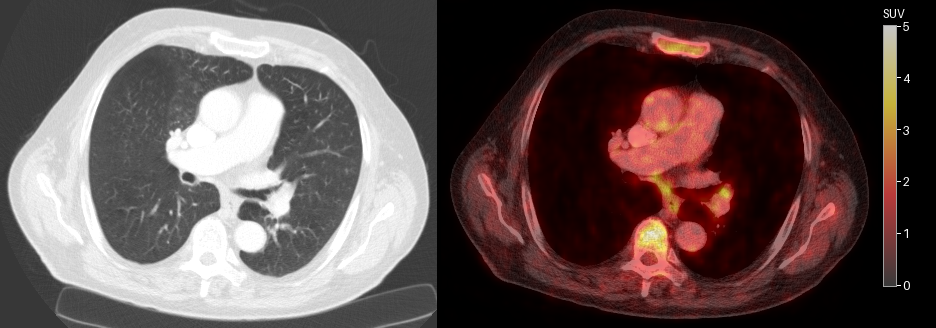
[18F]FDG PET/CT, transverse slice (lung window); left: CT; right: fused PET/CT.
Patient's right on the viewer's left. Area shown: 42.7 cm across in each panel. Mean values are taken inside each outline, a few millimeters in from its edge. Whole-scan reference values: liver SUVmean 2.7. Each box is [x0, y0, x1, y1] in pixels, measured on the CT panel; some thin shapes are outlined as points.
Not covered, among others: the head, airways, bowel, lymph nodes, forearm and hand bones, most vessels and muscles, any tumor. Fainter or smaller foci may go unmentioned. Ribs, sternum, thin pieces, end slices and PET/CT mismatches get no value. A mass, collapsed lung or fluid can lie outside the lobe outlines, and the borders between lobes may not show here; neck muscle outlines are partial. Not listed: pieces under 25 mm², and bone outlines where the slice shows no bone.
Chest.
| Structure | Location | Uptake |
|---|---|---|
| left lower lobe | [239, 201, 342, 277] | SUVmean 0.6, well below the liver |
| right lower lobe | [89, 169, 219, 263] | SUVmean 0.4, well below the liver |
| right middle lobe | [105, 74, 168, 160] | SUVmean 0.3, well below the liver |
| left upper lobe | [257, 64, 362, 216] | SUVmean 0.4, well below the liver |
| right upper lobe | outline 157,44 185,47 214,57 235,58 251,67 251,77 244,82 217,86 208,91 199,101 195,120 184,129 172,131 168,139 169,129 160,111 159,84 144,73 129,77 119,89 116,105 105,123 105,148 111,157 130,161 152,147 164,144 165,156 178,169 178,176 155,176 128,168 111,171 89,182 89,135 103,92 123,64 | SUVmean 0.4, well below the liver |
| aorta | [202, 90, 239, 131] and [234, 221, 265, 251] | SUVmean 1.7, below the liver |
| pulmonary artery | [174, 92, 282, 173] and [274, 195, 288, 214] | SUVmean 1.7, below the liver |
| left deep back muscles | [211, 278, 248, 299] | SUVmean 0.9 |
| right deep back muscles | [159, 272, 198, 293] | SUVmean 1.0 |
| left scapula | outline 388,203 393,206 392,213 372,226 364,249 340,267 340,264 364,243 370,224 | - |
| right scapula | outline 39,174 43,174 48,179 60,203 59,212 62,220 78,234 80,240 60,222 54,200 45,194 38,182 | - |
| sternum | [215, 35, 266, 57] | - |
| vertebrae (parts of two levels) | [179, 218, 242, 285] and [200, 281, 208, 296] | SUVmean 3.3 |
| right ribs | outline 103,80 107,80 94,109 87,139 80,153 83,123 95,90 and outline 82,186 85,186 90,197 94,220 98,224 99,240 107,256 100,250 89,231 83,213 | - |
| left ribs | [360, 117, 368, 162] and outline 357,198 355,216 344,240 327,263 317,270 329,256 340,227 and [227, 250, 238, 265] | - |